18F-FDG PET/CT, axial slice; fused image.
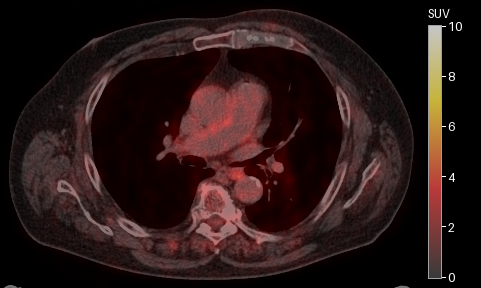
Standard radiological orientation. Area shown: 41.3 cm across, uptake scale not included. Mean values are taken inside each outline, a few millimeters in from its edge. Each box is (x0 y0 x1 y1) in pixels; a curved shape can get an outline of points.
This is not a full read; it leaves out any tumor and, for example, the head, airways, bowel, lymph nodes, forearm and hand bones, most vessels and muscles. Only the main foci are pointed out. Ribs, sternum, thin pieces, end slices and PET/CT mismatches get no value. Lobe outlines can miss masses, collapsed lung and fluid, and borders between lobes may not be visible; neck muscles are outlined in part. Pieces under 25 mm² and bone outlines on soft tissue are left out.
Chest.
[{"structure": "left lower lobe", "location": "(245 146 338 230)", "uptake": "SUVmean 0.7"}, {"structure": "right lower lobe", "location": "(119 168 212 228)", "uptake": "SUVmean 0.5"}, {"structure": "left upper lobe", "location": "(228 47 341 160)", "uptake": "SUVmean 0.5"}, {"structure": "right upper lobe", "location": "(93 49 218 202)", "uptake": "SUVmean 0.4"}, {"structure": "aorta", "location": "(190 86 226 123) and (234 175 263 203)", "uptake": "SUVmean 1.7"}, {"structure": "pulmonary artery", "location": "(179 83 261 154) and (274 163 283 171)", "uptake": "SUVmean 1.8"}, {"structure": "left deep back muscles", "location": "(222 237 267 257)", "uptake": "SUVmean 1.1"}, {"structure": "right deep back muscles", "location": "(165 237 210 257)", "uptake": "SUVmean 1.2"}, {"structure": "left scapula", "location": "outline 374,160 379,164 377,169 366,181 355,200 345,206 359,189 364,171"}, {"structure": "right scapula", "location": "outline 61,180 73,188 89,216 98,224 108,227 111,231 110,234 104,232 87,218 74,195 58,190 57,185"}, {"structure": "sternum", "location": "(193 31 235 50)"}, {"structure": "vertebrae (parts of two levels)", "location": "(197 186 233 219) and (201 223 209 228) and (221 223 233 230) and (196 228 235 244)", "uptake": "SUVmean 1.8"}, {"structure": "right ribs", "location": "outline 105,77 107,77 103,90 99,94 87,122 85,112 87,111 88,101 97,84 and (85 155 99 193) and (119 218 149 236)"}, {"structure": "left ribs", "location": "(338 88 349 127) and outline 344,164 344,173 337,193 333,195 323,213 313,220 321,210 322,198 and outline 235,215 240,217 247,227 272,235 273,239 257,241 234,222"}]